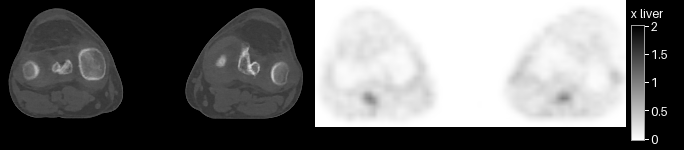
18F-FDG PET/CT, axial view (bone window); left: CT; right: PET, darker meaning more uptake.
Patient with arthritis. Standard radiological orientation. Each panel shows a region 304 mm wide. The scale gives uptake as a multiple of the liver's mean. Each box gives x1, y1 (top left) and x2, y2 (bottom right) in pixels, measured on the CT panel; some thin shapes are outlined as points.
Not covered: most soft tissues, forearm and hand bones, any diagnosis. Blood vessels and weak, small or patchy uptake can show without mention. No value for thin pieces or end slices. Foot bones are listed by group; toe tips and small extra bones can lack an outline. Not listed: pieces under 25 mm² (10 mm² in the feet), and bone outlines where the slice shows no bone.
Level of the knees.
[{"structure": "left femur", "location": "x1=266 y1=57 x2=290 y2=86 and x1=208 y1=47 x2=230 y2=74"}, {"structure": "right femur", "location": "x1=75 y1=43 x2=105 y2=82 and x1=22 y1=55 x2=42 y2=82", "uptake": "mean uptake 0.1 times the liver's"}, {"structure": "left tibia", "location": "x1=229 y1=37 x2=263 y2=77", "uptake": "mean uptake 0.1 times the liver's"}, {"structure": "right tibia", "location": "x1=48 y1=49 x2=73 y2=77"}]